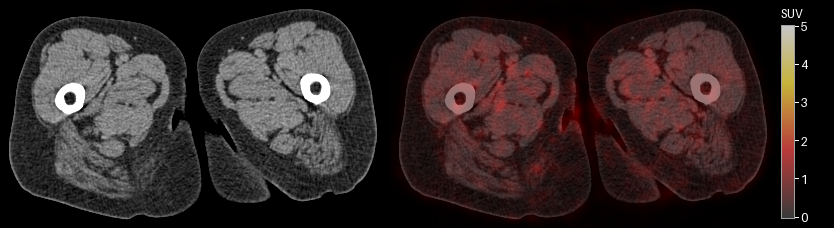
FDG PET/CT, axial view; left: CT; right: fused PET/CT.
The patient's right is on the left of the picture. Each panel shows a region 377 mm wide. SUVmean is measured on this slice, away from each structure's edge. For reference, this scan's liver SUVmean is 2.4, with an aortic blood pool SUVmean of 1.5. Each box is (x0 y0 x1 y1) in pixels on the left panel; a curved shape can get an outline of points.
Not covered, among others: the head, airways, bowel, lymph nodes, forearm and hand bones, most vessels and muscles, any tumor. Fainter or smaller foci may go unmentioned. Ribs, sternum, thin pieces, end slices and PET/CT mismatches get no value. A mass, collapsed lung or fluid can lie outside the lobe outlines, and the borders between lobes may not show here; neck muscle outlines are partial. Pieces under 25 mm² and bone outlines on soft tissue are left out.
Upper thighs.
Left gluteus maximus (304 126 334 163): mean SUV 0.5. The right gluteus maximus is at (57 132 123 191), mean SUV 0.4. Left femur, (300 73 329 103), mean SUV 0.7. Right femur, (55 82 84 113), mean SUV 0.7.